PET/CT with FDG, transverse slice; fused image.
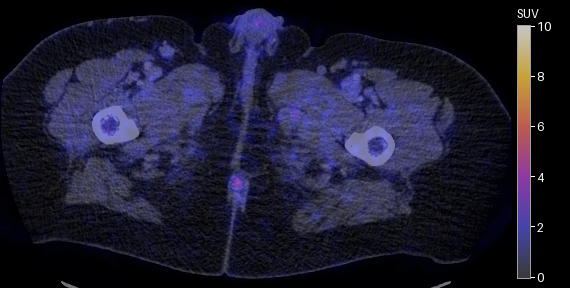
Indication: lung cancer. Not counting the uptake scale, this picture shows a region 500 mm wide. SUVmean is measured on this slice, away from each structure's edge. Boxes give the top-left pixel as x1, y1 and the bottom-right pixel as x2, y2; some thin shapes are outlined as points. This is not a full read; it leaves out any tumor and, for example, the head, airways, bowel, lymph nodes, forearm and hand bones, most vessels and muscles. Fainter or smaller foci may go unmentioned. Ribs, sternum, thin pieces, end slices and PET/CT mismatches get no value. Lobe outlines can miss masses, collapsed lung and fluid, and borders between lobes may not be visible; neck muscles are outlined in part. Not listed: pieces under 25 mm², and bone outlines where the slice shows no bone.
Level of the upper thighs, below the pelvic bones.
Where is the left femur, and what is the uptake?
At x1=345 y1=126 x2=394 y2=165; mean SUV 1.4.
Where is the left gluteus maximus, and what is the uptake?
At x1=298 y1=181 x2=404 y2=229; mean SUV 0.6.
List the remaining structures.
Right gluteus maximus: x1=75 y1=159 x2=151 y2=217; mean SUV 0.6
Right femur: x1=92 y1=106 x2=138 y2=144; mean SUV 1.6